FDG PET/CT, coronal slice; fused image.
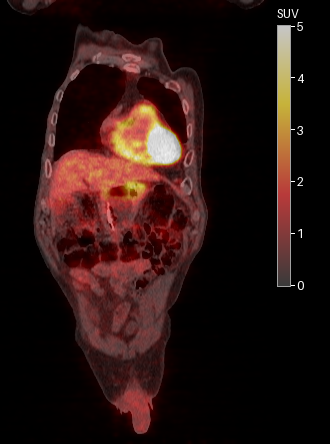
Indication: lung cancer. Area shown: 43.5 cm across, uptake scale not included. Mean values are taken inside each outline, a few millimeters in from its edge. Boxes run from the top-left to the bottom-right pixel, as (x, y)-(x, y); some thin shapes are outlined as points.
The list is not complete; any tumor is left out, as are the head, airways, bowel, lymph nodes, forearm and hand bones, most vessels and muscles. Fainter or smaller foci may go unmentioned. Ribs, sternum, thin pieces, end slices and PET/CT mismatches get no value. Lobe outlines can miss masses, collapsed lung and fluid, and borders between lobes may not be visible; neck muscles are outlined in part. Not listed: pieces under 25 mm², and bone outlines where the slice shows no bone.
The plane lies in the front part of the trunk.
Anatomy and uptake:
- Gallbladder: (53, 197)-(65, 228); SUVmean 1.3
- Liver: (50, 150)-(157, 203) and (51, 208)-(55, 235); SUVmean 2.0
- Right lower lobe: (54, 154)-(60, 158)
- Right middle lobe: (54, 107)-(110, 153); SUVmean 0.3
- Left upper lobe: (138, 79)-(185, 141); SUVmean 0.4
- Right upper lobe: (61, 66)-(123, 110); SUVmean 0.3
- Stomach: (98, 182)-(146, 229); SUVmean 1.7
- Myocardium: (148, 131)-(177, 164); above SUV 5, the top of the scale
- Right atrium: (100, 112)-(115, 130)
- Left ventricle: (157, 141)-(172, 158)
- Right ventricle: (111, 105)-(163, 164); SUVmean 2.8
- Sternum: (122, 52)-(139, 72)
- Right ribs: (94, 54)-(98, 61) and (71, 71)-(78, 80) and (56, 92)-(62, 100) and (51, 114)-(56, 123) and (49, 135)-(53, 145) and (45, 159)-(50, 177)
- Left ribs: (173, 82)-(179, 91) and (183, 101)-(187, 113) and (186, 126)-(190, 136) and (183, 150)-(192, 166) and (181, 178)-(191, 192)